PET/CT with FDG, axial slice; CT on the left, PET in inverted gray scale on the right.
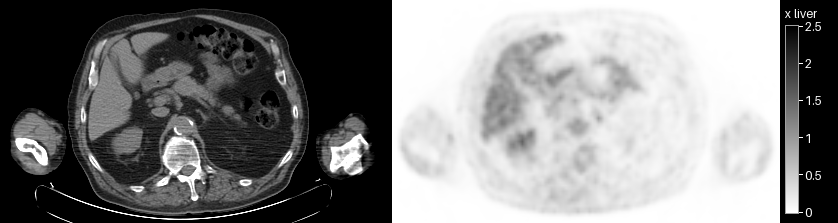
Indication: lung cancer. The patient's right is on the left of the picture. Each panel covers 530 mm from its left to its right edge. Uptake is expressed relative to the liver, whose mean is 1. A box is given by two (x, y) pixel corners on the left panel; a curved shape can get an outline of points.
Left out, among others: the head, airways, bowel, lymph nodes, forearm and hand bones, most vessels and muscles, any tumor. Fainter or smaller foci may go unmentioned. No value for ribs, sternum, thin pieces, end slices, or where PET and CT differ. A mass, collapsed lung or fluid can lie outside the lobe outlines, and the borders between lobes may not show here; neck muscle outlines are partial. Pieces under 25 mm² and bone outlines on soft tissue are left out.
Abdomen.
| Structure | Location | Uptake |
|---|---|---|
| left adrenal gland | (196, 110)-(207, 122) | - |
| gallbladder | (110, 55)-(119, 70) | - |
| right kidney | (112, 127)-(142, 152) | mean uptake 1.1 times the liver's |
| liver | (88, 58)-(131, 139) and (111, 38)-(143, 82) and (131, 32)-(168, 55) | here 1.0 times the whole liver's mean |
| pancreas | (172, 76)-(216, 105) and (223, 106)-(239, 120) | mean uptake 0.6 times the liver's |
| stomach | (155, 61)-(192, 82) | mean uptake 0.8 times the liver's |
| aorta | (174, 117)-(193, 134) | mean uptake 0.9 times the liver's |
| inferior vena cava | (151, 107)-(168, 116) | - |
| portal and splenic vein | (154, 94)-(168, 104) and (195, 98)-(207, 106) | - |
| left deep back muscles | (197, 176)-(242, 200) | mean uptake 0.3 times the liver's |
| right deep back muscles | (140, 185)-(188, 203) | mean uptake 0.5 times the liver's |
| left humerus | (330, 135)-(366, 171) | mean uptake 0.2 times the liver's |
| right humerus | (16, 137)-(46, 164) | mean uptake 0.1 times the liver's |
| vertebra | (163, 138)-(204, 200) | mean uptake 0.5 times the liver's |
| right ribs | (89, 80)-(95, 86) and (81, 107)-(85, 121) and (89, 154)-(101, 170) and (156, 174)-(170, 185) and (130, 186)-(143, 191) | - |
| left ribs | (276, 71)-(285, 84) and (293, 106)-(297, 117) and (280, 151)-(292, 165) and (208, 168)-(215, 172) and (239, 180)-(251, 185) | - |